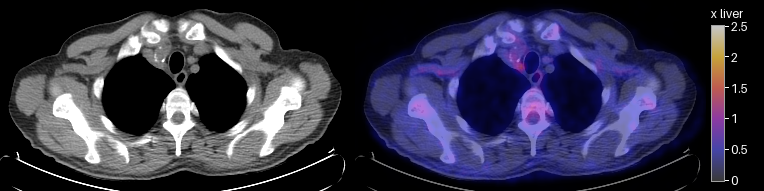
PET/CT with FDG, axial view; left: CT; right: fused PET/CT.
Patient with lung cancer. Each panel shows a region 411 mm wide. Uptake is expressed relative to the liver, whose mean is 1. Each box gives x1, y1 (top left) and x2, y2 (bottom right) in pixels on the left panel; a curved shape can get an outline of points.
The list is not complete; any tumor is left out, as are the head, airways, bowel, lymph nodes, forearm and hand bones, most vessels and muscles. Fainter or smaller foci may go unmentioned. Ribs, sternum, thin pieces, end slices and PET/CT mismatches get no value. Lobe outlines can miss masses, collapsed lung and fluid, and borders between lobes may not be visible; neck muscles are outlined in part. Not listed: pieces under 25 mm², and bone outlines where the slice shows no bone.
Chest.
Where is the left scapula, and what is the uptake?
Outline 285,86 293,94 300,96 300,105 284,113 283,125 272,140 273,149 261,154 266,134 261,129 251,129 240,136 229,151 229,145 237,135 264,119 264,110; about 0.5 x liver.
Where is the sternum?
At x1=152 y1=20 x2=167 y2=32 and x1=179 y1=21 x2=190 y2=32.
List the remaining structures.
Vertebrae (parts of two levels): x1=168 y1=88 x2=187 y2=98 and outline 170,101 187,102 189,119 194,124 181,136 178,155 175,138 164,124 168,122 181,125 185,121 185,115 176,110 169,118 166,105
Left paraspinal muscles: x1=182 y1=130 x2=205 y2=152; about 0.3 x liver
Right paraspinal muscles: x1=151 y1=131 x2=174 y2=155; about 0.3 x liver
Upper lobe of the left lung: x1=187 y1=56 x2=244 y2=130; about 0.2 x liver
Upper lobe of the right lung: x1=103 y1=56 x2=174 y2=133; about 0.2 x liver
Right clavicle: x1=143 y1=29 x2=159 y2=42
Left ribs: x1=216 y1=49 x2=240 y2=71 and x1=247 y1=89 x2=253 y2=103 and x1=192 y1=104 x2=197 y2=114 and x1=228 y1=121 x2=245 y2=135
Right ribs: x1=118 y1=39 x2=139 y2=59 and x1=94 y1=78 x2=102 y2=97 and x1=102 y1=117 x2=114 y2=132 and x1=141 y1=139 x2=147 y2=143
Right scapula: outline 63,94 72,96 93,130 106,132 124,143 128,158 121,154 114,142 101,136 95,141 99,159 96,162 89,161 86,158 87,146 74,132 71,122 53,112 56,99; about 0.6 x liver
Left humerus: x1=286 y1=79 x2=302 y2=95
Left clavicle: x1=186 y1=23 x2=206 y2=39; about 0.6 x liver